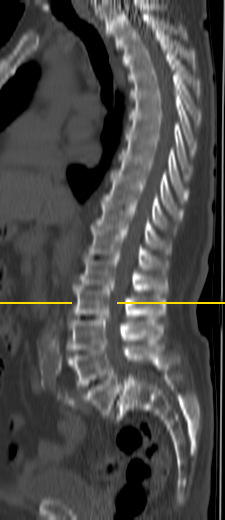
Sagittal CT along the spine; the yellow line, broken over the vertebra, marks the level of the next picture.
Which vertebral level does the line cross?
The line runs through the body of L2.
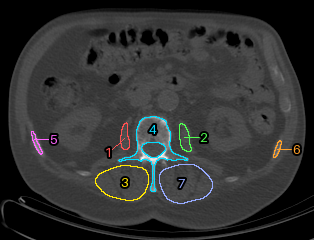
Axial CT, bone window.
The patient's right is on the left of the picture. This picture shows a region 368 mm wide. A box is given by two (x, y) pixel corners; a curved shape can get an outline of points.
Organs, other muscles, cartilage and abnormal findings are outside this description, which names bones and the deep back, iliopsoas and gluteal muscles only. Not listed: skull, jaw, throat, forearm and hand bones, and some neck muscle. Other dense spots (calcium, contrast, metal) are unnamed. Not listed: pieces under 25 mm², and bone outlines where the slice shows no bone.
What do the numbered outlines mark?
1: right psoas
2: left psoas
3: right deep back muscles
4: L2 vertebra
5: right 11th rib
6: left 11th rib
7: left deep back muscles
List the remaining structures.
Left 12th rib: (226, 177)-(237, 181)
Right 12th rib: (78, 171)-(89, 175)